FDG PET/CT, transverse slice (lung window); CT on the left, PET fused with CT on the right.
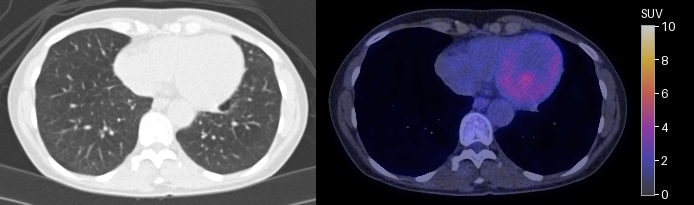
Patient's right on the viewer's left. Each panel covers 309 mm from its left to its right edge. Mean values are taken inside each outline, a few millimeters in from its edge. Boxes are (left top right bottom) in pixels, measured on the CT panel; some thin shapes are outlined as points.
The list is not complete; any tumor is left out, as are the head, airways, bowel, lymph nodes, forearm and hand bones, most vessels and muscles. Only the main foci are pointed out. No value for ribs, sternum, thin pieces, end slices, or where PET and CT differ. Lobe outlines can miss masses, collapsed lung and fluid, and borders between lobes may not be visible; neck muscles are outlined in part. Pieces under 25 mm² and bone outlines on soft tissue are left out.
Chest.
On this slice:
Left lower lobe: (176 66 281 174); SUVmean 0.4
Right lower lobe: (34 60 152 176); SUVmean 0.4
Right middle lobe: (42 27 130 69); SUVmean 0.4
Left upper lobe: (231 35 272 69)
Myocardium: outline 215,37 232,38 240,46 244,58 243,76 229,99 214,108 198,108 176,88 175,73 191,52; SUVmean 2.6
Right atrium: (115 52 164 92); SUVmean 1.6
Left ventricle: (185 43 238 100); SUVmean 2.6
Right ventricle: (141 33 215 79); SUVmean 1.8
Aorta: (167 100 194 126); SUVmean 1.6
Inferior vena cava: (141 90 155 96)
Left deep back muscles: (162 161 203 185); SUVmean 0.7
Right deep back muscles: (116 163 154 186); SUVmean 0.7
Vertebra: (139 113 170 145) and (131 149 177 169); SUVmean 1.9
Right ribs: (47 32 66 45) and (31 67 40 85) and (31 109 35 126) and (50 158 78 179) and (96 170 115 180)
Left ribs: (261 44 277 60) and (279 81 286 97) and (278 118 283 132) and (241 157 266 176) and (204 172 221 179)